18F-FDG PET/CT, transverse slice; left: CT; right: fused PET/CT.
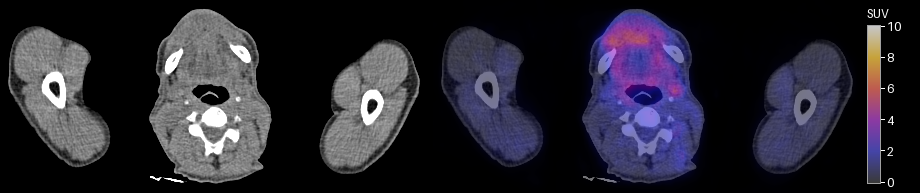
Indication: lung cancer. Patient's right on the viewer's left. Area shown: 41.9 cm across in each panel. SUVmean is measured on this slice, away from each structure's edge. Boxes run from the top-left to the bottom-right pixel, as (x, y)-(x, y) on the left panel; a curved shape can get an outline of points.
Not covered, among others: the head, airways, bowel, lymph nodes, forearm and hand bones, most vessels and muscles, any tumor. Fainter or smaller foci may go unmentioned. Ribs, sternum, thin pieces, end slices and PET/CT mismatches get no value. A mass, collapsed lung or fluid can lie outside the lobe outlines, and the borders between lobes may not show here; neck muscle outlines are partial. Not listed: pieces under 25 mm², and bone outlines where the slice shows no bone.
Level of the middle cervical spine.
[{"structure": "left humerus", "location": "(361, 90)-(382, 125)", "uptake": "SUVmean 0.4"}, {"structure": "right humerus", "location": "(42, 72)-(66, 109)", "uptake": "SUVmean 0.5"}, {"structure": "cervical vertebrae (parts of two levels)", "location": "(202, 108)-(225, 125) and (186, 112)-(196, 121) and (189, 125)-(202, 137) and (226, 129)-(238, 141) and (205, 142)-(222, 154)", "uptake": "SUVmean 2.3"}]
Increased uptake at the level of the middle of the neck, over 4 cm in front of the spine, near the midline covers (168, 16)-(250, 105) (peak SUV 5.5 in this picture).